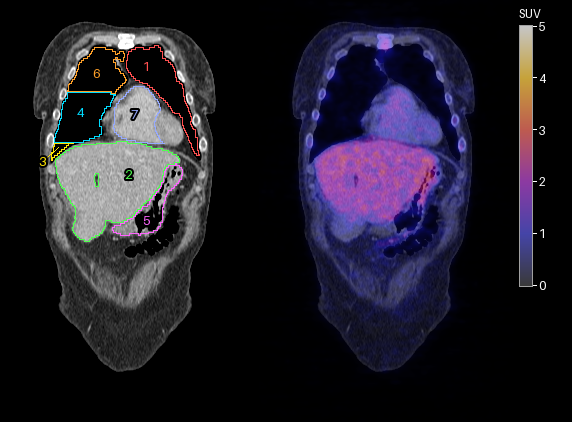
FDG PET/CT, coronal reformat; left: CT; right: fused PET/CT.
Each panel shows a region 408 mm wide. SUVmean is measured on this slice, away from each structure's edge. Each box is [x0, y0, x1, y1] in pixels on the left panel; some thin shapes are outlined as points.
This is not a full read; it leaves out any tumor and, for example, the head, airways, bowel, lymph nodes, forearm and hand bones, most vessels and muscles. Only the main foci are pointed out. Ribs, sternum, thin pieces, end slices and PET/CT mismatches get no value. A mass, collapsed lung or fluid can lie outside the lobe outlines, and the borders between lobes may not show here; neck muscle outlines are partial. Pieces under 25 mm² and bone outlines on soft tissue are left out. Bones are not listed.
The plane lies in the front part of the trunk.
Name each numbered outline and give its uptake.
1: left upper lobe, SUVmean 0.2
2: liver, SUVmean 1.9
3: right lower lobe
4: right middle lobe, SUVmean 0.2
5: stomach, SUVmean 1.0
6: right upper lobe, SUVmean 0.2
7: right ventricle, SUVmean 1.2
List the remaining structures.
Myocardium: [155, 111, 184, 145]
Left ventricle: [165, 122, 179, 142]